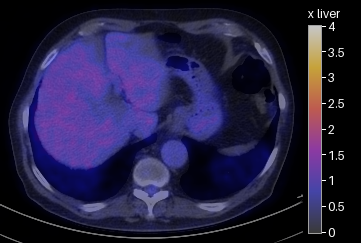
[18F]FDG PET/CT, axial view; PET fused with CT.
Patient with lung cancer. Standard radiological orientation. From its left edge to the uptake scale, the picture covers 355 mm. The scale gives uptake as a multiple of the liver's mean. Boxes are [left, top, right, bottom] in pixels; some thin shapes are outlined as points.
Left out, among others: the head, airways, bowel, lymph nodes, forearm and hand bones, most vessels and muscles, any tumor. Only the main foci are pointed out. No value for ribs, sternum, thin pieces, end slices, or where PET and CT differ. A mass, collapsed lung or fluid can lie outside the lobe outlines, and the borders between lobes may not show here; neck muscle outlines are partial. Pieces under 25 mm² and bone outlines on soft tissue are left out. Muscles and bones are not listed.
Level of the lung bases and upper abdomen.
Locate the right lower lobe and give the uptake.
Outline 35,96 32,112 35,137 44,154 67,169 97,168 125,148 149,137 155,138 134,152 124,182 112,195 93,200 68,195 49,182 36,164 29,132 29,114; mean uptake 0.4 times the liver's.
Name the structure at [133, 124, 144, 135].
Inferior vena cava.
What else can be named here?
Stomach: [163, 54, 221, 140]; mean uptake 0.7 times the liver's
Liver: [34, 32, 170, 167]; mean uptake on this slice 1.0 times the whole liver's mean
Portal and splenic vein: [113, 78, 121, 97]
Spleen: [222, 144, 251, 154]
Left lower lobe: [181, 114, 278, 199]; mean uptake 0.3 times the liver's
Aorta: [161, 141, 188, 167]; mean uptake 0.8 times the liver's